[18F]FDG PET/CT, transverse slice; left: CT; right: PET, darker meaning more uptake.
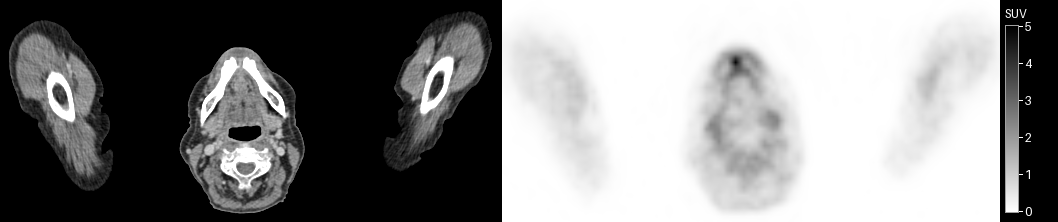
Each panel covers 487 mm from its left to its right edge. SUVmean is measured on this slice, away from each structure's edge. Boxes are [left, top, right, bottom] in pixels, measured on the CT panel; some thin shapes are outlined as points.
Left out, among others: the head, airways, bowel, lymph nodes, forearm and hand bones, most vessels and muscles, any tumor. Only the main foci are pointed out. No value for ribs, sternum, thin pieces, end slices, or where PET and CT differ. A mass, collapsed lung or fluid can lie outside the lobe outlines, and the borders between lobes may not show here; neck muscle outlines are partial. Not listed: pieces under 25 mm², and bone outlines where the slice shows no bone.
Level of the upper cervical spine.
The left humerus is at [420, 55, 453, 114], SUVmean about 0.8. The right humerus is at [47, 70, 74, 122], SUVmean about 0.8. Cervical vertebra, [221, 147, 270, 188], SUVmean about 1.7.
There is a focus of increased uptake at the level of the upper neck, over 4 cm in front of the spine, near the midline (peak SUV 4.9 in this picture), at [228, 55, 244, 75].